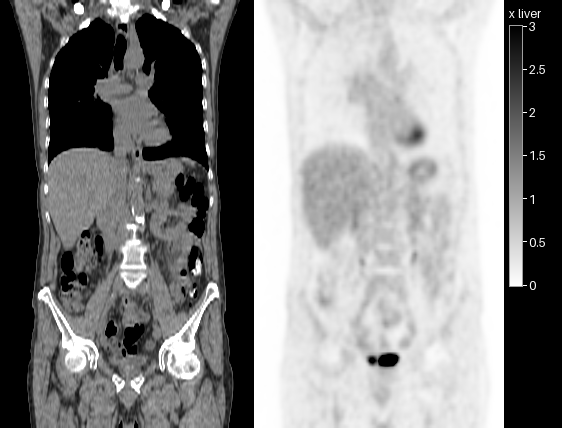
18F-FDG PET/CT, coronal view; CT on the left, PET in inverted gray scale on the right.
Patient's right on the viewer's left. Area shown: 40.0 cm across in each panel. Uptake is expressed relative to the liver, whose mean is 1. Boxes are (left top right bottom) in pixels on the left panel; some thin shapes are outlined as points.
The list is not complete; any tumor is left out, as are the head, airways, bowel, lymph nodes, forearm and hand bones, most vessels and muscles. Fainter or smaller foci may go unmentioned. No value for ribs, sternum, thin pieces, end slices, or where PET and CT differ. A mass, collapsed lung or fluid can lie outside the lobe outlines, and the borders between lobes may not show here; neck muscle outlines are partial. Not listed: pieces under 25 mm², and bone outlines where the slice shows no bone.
The plane lies in the middle of the trunk.
The urinary bladder is at (110 356 146 368), peak above 3 times the liver's mean, the top of the scale. Liver (48 150 114 249) and (122 166 127 177): mean uptake on this slice 1.0 times the whole liver's mean. Left lower lobe, (142 109 207 168), mean uptake 0.2 times the liver's. Right lower lobe, (48 106 113 161), mean uptake 0.2 times the liver's. Right middle lobe (48 91 106 115): mean uptake 0.3 times the liver's. Left upper lobe (136 16 201 118): mean uptake 0.2 times the liver's. The right upper lobe is at (48 19 113 99), mean uptake 0.3 times the liver's. Pancreas (153 181 173 196): mean uptake 0.8 times the liver's. The spleen is at (183 159 194 165). The stomach is at (147 159 182 183), mean uptake 1.0 times the liver's. Myocardium, (144 119 171 146), peak uptake 2.3 times the liver's mean. Left atrium, (115 97 153 136), mean uptake 0.8 times the liver's. The right atrium is at (112 119 127 143), mean uptake 0.8 times the liver's. Left ventricle at (147 122 160 140). The aorta is at (130 166 143 221) and (125 50 143 68), mean uptake 0.8 times the liver's. Left iliac artery: (146 284 149 293) and (153 312 154 321). Right iliac artery: outline 111,294 116,294 115,299 105,312 104,318 101,318 103,309 105,308 106,303 110,299. Left iliac vein: (136 281 146 296). Left external iliac vein at (153 325 160 340). The right iliac vein is at (113 278 122 293) and (96 319 104 336). Inferior vena cava (111 134 133 236): mean uptake 0.8 times the liver's. Pulmonary artery (102 81 131 93) and (136 75 147 86): mean uptake 0.8 times the liver's. The left gluteus medius is at (210 300 220 358), mean uptake 0.3 times the liver's. Right gluteus medius at (39 319 45 343). Left gluteus minimus, (198 309 211 361), mean uptake 0.3 times the liver's. The right gluteus minimus is at (44 306 57 349), mean uptake 0.3 times the liver's. The left iliopsoas is at outline 153,266 157,269 165,284 175,316 179,316 180,312 187,312 188,309 192,309 204,294 200,308 194,312 194,315 188,321 184,322 174,336 163,336 160,325 155,318 150,290 150,275 and (180 384 193 402), mean uptake 0.3 times the liver's. Right iliopsoas, outline 109,272 113,272 113,277 108,287 104,305 99,312 99,318 94,325 92,336 90,340 82,340 82,337 77,336 70,325 67,324 61,309 68,312 68,315 72,316 73,319 80,319 84,315 87,303 and (59 372 76 393), mean uptake 0.3 times the liver's. Left ilium and acetabulum outline 208,284 215,284 217,296 210,299 201,312 201,318 193,334 193,349 177,349 168,358 165,355 163,359 164,368 161,371 158,365 158,356 164,341 168,341 169,337 178,334 184,325 193,318 195,312 201,308: mean uptake 0.4 times the liver's. Left pubic bone: (130 375 143 393). Right ilium and acetabulum outline 43,287 48,287 51,299 58,311 61,312 72,333 76,337 83,337 84,341 91,341 94,344 99,362 97,368 90,368 89,362 83,355 78,355 77,352 70,352 66,346 62,346 62,331 58,327 50,306 43,299 38,299 38,294 43,290: mean uptake 0.5 times the liver's. The right pubic bone is at (112 375 124 393). Left clavicle: (162 0 168 8). Right clavicle: (74 3 83 15). The left femur is at (167 350 199 380), mean uptake 0.2 times the liver's. Right femur, (65 350 86 371), mean uptake 0.3 times the liver's. Left humerus: (211 0 217 2). Vertebrae (parts of five levels) (100 0 106 2) and (109 0 129 5) and (114 6 131 21) and (128 241 139 246) and (120 247 145 268) and (121 269 144 286): mean uptake 0.6 times the liver's. Right ribs at (80 19 88 30) and (61 37 67 46) and (51 59 53 65) and (45 78 47 86) and (44 97 47 105) and (46 119 49 127) and (45 137 49 146) and (44 162 47 171) and (45 184 47 193) and (46 212 49 221). The left ribs are at (153 9 165 21) and (182 31 188 36) and (196 44 201 52) and (202 59 205 68) and (202 75 205 86) and (202 100 206 108) and (204 122 207 130) and (205 144 209 155) and (208 169 212 177) and (210 197 212 205).